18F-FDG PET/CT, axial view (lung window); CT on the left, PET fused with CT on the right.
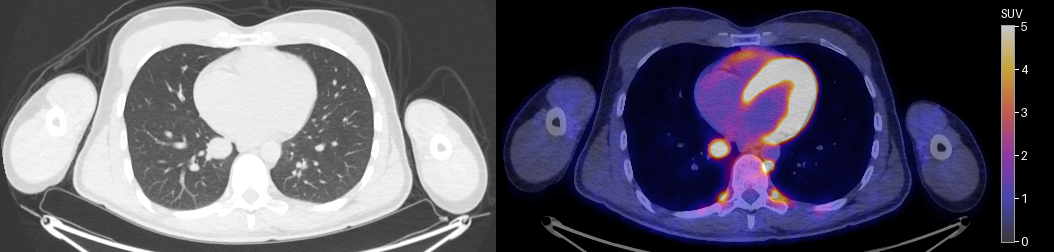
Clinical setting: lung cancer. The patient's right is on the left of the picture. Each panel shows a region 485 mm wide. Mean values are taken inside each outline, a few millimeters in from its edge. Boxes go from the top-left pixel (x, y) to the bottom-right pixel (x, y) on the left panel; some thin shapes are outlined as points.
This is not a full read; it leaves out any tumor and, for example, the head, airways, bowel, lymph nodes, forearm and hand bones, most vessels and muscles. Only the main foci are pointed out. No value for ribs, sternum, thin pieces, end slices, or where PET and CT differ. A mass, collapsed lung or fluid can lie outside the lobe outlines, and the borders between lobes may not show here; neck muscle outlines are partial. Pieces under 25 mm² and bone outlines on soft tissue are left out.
Chest.
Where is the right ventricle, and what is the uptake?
At (225, 50) to (289, 97); mean SUV 2.9.
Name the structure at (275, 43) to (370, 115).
Upper lobe of the left lung, mean SUV 0.3.
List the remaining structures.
Left ribs: (327, 44) to (345, 54) and (366, 80) to (374, 96) and (375, 115) to (380, 130) and (372, 143) to (377, 157) and (362, 168) to (371, 186) and (314, 200) to (344, 210)
Right atrium: (194, 72) to (244, 128); mean SUV 1.4
Aorta: (260, 140) to (280, 162); mean SUV 1.8
Right ribs: (137, 51) to (153, 67) and (117, 96) to (124, 116) and (121, 132) to (126, 149) and (125, 162) to (132, 181) and (137, 193) to (152, 211) and (179, 202) to (224, 216)
Heart muscle: outline (289, 61) (300, 61) (311, 68) (316, 77) (317, 95) (305, 122) (297, 130) (284, 133) (279, 129) (299, 116) (309, 95) (308, 79) (300, 69) (286, 70) (248, 102) (246, 96) (273, 69); above the display maximum of SUV 5
Right humerus: (46, 107) to (65, 135); mean SUV 0.3
Vertebrae (parts of two levels): (218, 155) to (286, 215) and (248, 215) to (253, 227); mean SUV 1.8
Lower lobe of the right lung: (126, 116) to (237, 210); mean SUV 0.5
Sternum: (229, 34) to (262, 45)
Middle lobe of the right lung: (123, 43) to (234, 121); mean SUV 0.3
Left paraspinal muscles: (256, 211) to (310, 229); mean SUV 0.7
Left ventricle: (249, 68) to (308, 128); mean SUV 4.4
Left humerus: (430, 134) to (451, 159); mean SUV 0.3
Lower lobe of the left lung: (271, 100) to (373, 202); mean SUV 0.4
Left atrium: (226, 109) to (277, 142); mean SUV 1.6
Right paraspinal muscles: (206, 211) to (246, 230); mean SUV 0.8
There is a focus of increased uptake in the chest, left of the midline, next to the spine and the lower lobe of the left lung (peak above the display maximum of SUV 5), at (262, 161) to (274, 174). There is a focus of increased uptake in the right lung field, in or next to the lower lobe of the right lung (peak above the display maximum of SUV 5), at (208, 139) to (229, 159). There is a focus of increased uptake in the chest, left of the midline, next to the spine and the lower lobe of the left lung (peak above the display maximum of SUV 5), at (269, 188) to (288, 203). There is a focus of increased uptake in the chest, right of the midline, next to the lower lobe of the right lung and the spine (peak above the display maximum of SUV 5), at (217, 190) to (228, 202). Uptake next to a vertebra can come from degenerative change or muscle, though infection, inflammation or a tumor can look alike.